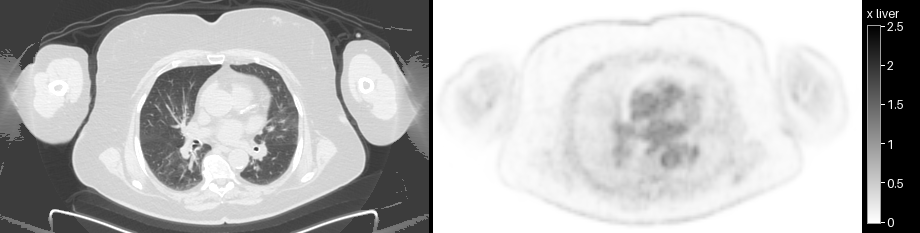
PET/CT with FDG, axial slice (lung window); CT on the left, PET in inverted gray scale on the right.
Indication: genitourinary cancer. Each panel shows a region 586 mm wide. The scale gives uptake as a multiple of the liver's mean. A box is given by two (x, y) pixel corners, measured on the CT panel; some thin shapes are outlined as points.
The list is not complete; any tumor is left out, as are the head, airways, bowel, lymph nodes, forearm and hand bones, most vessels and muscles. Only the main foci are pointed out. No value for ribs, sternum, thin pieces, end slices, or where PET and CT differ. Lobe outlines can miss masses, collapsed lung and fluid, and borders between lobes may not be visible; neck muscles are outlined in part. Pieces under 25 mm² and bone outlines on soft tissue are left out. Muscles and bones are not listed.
Thoracic level.
The lower lobe of the left lung is at (240, 145)-(295, 184), about 0.3 x liver. Lower lobe of the right lung (141, 143)-(210, 191): about 0.4 x liver. The middle lobe of the right lung is at (140, 71)-(199, 147), about 0.3 x liver. The upper lobe of the left lung is at (229, 64)-(297, 147), about 0.3 x liver. Upper lobe of the right lung, (171, 65)-(220, 86), about 0.1 x liver. Left atrium, (217, 120)-(242, 141), about 1.0 x liver. The right atrium is at (199, 86)-(209, 103). Aorta, (203, 91)-(229, 116) and (228, 149)-(248, 169), about 0.9 x liver. The right ventricular outflow tract where it becomes the main pulmonary artery is at (232, 83)-(252, 106). The pulmonary artery is at (192, 129)-(209, 137).